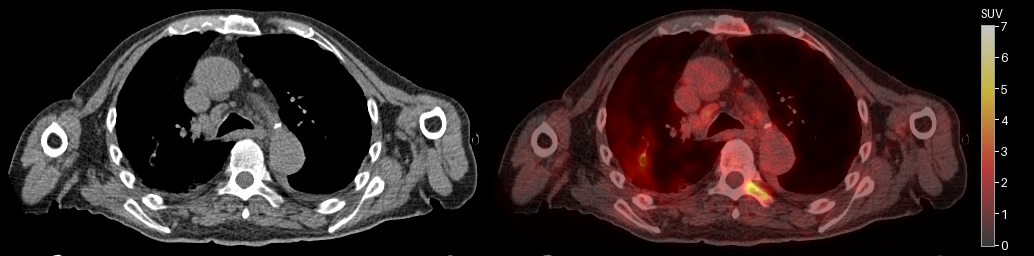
PET/CT with FDG, axial view; CT on the left, PET fused with CT on the right.
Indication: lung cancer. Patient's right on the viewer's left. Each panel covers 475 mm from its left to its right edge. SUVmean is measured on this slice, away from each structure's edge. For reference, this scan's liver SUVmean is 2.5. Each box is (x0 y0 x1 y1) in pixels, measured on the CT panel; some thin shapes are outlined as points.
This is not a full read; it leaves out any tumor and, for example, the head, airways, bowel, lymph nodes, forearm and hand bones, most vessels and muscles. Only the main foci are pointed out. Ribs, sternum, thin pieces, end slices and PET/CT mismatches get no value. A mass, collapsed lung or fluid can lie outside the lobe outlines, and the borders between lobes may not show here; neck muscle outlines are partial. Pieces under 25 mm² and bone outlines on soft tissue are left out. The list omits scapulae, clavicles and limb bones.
Chest.
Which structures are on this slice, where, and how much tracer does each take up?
The left lower lobe is at (288 151 359 198), SUVmean 0.5, well below the liver. Right lower lobe: (155 151 229 193). The left upper lobe is at (239 35 370 162), SUVmean 0.4, well below the liver. Right upper lobe (116 32 232 168): SUVmean 0.8, well below the liver. Aorta, (194 57 239 94) and (270 126 304 174), SUVmean 1.6, below the liver. Left deep back muscles (251 197 282 221): SUVmean 1.2. The right deep back muscles are at (200 196 239 216), SUVmean 0.9. Sternum at (220 15 258 33). Vertebrae (parts of two levels), outline 245,140 250,140 261,151 259,181 281,197 278,205 271,204 259,193 246,199 235,193 217,195 233,174 231,151 236,143 and (242 208 249 218), SUVmean 2.7. The right ribs are at (165 24 179 33) and (108 109 115 131) and (111 146 121 164) and (120 172 133 187) and (143 194 165 208). Left ribs at outline 300,25 311,25 317,29 322,38 329,42 343,59 319,42 297,33 293,28 and (368 100 376 122) and (370 143 379 161) and (354 172 367 190) and (263 172 267 179) and (317 199 345 213).